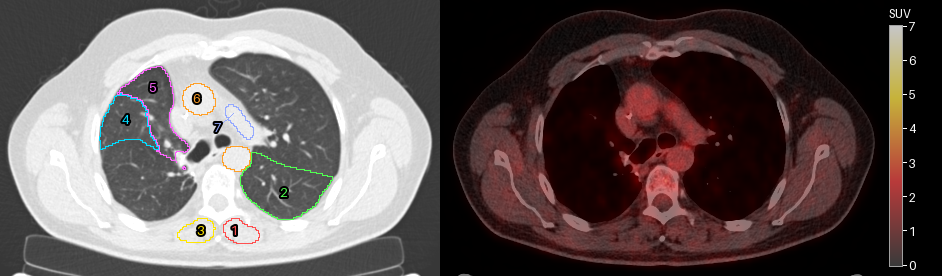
18F-FDG PET/CT, axial slice (lung window); CT on the left, PET fused with CT on the right.
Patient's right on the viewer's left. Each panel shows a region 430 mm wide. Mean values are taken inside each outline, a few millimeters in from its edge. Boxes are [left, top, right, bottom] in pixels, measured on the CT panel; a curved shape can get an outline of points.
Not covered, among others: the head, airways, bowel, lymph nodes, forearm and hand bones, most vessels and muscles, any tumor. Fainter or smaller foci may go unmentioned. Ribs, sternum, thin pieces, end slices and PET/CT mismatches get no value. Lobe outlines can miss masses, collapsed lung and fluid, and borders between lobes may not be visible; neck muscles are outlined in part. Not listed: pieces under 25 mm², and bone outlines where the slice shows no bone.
Chest.
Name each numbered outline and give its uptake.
1: left deep back muscles, SUVmean about 0.9
2: left lower lobe, SUVmean about 0.5
3: right deep back muscles, SUVmean about 0.8
4: right middle lobe, SUVmean about 0.4
5: right upper lobe, SUVmean about 0.5
6: aorta, SUVmean about 1.9
7: pulmonary artery
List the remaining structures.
Right lower lobe: [100, 140, 196, 220]; SUVmean about 0.4
Left upper lobe: [210, 53, 339, 177]; SUVmean about 0.4
Left scapula: outline 380,144 384,147 384,154 373,162 369,182 364,192 341,215 336,224 329,224 359,194 368,176 372,149
Right scapula: outline 54,150 64,157 69,183 78,199 108,226 100,226 92,213 76,201 68,188 64,170 51,163 51,152
Sternum: [202, 41, 236, 59]
Vertebra: [199, 166, 252, 223]; SUVmean about 2.0
Right ribs: [129, 56, 159, 79] and [91, 115, 98, 151] and [96, 175, 110, 203] and [120, 215, 147, 231]
Left ribs: [282, 50, 290, 59] and [333, 100, 344, 132] and [325, 180, 339, 208] and [236, 190, 240, 197] and [280, 221, 306, 229]